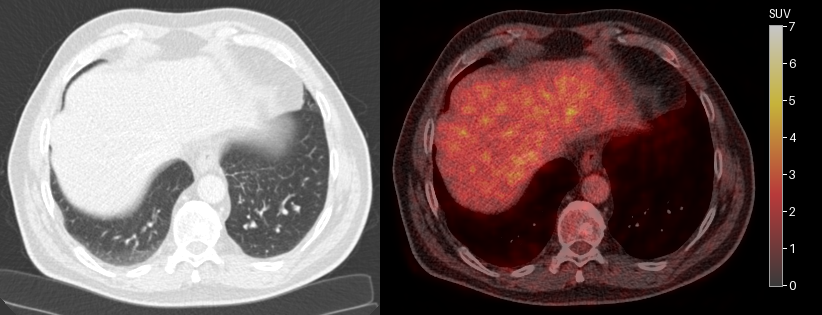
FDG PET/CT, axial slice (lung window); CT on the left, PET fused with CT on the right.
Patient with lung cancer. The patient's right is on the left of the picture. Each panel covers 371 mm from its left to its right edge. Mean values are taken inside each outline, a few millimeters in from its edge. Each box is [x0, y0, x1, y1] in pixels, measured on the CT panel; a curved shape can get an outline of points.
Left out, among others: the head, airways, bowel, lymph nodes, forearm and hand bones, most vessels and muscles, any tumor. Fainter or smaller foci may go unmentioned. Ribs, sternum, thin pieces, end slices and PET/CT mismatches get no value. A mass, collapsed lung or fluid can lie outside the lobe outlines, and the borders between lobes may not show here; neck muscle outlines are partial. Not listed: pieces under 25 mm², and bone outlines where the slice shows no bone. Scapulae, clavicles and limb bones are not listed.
Level of the lung bases and upper abdomen.
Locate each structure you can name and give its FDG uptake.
The liver is at [51, 57, 236, 210], SUVmean about 2.5. Left lower lobe, [218, 108, 328, 258], SUVmean about 0.4, well below the liver. Right lower lobe, [51, 158, 193, 265], SUVmean about 0.5, well below the liver. Right middle lobe at [71, 58, 105, 81]. The left upper lobe is at [302, 86, 317, 108]. Stomach: [234, 100, 256, 127]. Aorta [197, 175, 225, 202]: SUVmean about 1.6, below the liver. Inferior vena cava, [155, 140, 180, 159], SUVmean about 1.9, below the liver. Left deep back muscles, [201, 263, 259, 285], SUVmean about 0.7. Right deep back muscles, [140, 265, 190, 288], SUVmean about 0.7. Vertebrae (parts of two levels) [166, 202, 224, 273] and [192, 271, 199, 281]: SUVmean about 1.4. Right ribs at [64, 53, 90, 81] and [40, 120, 48, 153] and [41, 183, 53, 216] and [75, 249, 114, 276] and [129, 265, 150, 276]. Left ribs at [268, 41, 294, 67] and [317, 92, 330, 121] and [331, 151, 337, 179] and [302, 208, 330, 250] and [252, 262, 281, 270].